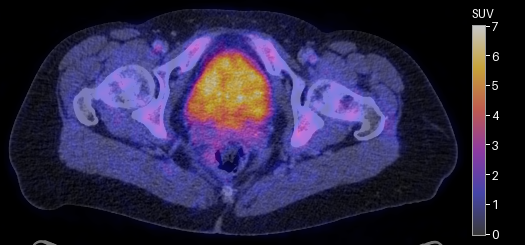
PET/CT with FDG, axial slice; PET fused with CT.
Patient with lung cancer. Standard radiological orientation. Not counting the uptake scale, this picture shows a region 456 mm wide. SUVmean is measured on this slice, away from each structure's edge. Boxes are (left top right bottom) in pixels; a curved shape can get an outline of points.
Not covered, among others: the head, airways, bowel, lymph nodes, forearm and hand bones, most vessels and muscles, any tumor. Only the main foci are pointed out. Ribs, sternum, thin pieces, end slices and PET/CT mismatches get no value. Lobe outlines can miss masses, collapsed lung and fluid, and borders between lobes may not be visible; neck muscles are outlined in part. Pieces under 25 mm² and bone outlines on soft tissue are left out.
Pelvic level.
| Structure | Location | Uptake |
|---|---|---|
| urinary bladder | (184 49 274 125) | peak SUV 7.0 in this picture |
| right femoral artery | (153 41 161 49) | - |
| left femoral vein | (298 50 307 61) | - |
| right femoral vein | (159 42 167 50) | - |
| left gluteus maximus | (244 138 395 212) | SUVmean about 0.9 |
| right gluteus maximus | (62 124 207 206) | SUVmean about 1.0 |
| right gluteus medius | (61 75 75 104) | - |
| left iliopsoas | (318 53 357 86) | SUVmean about 1.2 |
| right iliopsoas | (122 39 152 60) | SUVmean about 1.0 |
| left acetabulum, superior pubic ramus and ischium | outline 247,35 271,42 284,63 303,81 300,103 307,102 323,121 306,143 300,146 292,144 295,130 292,76 284,69 278,75 270,74 248,44 | SUVmean about 2.2 |
| right acetabulum, superior pubic ramus and ischium | outline 208,33 218,34 211,39 197,63 191,69 175,69 167,78 169,94 163,108 166,137 155,137 131,115 159,95 161,85 153,70 177,58 193,41 | SUVmean about 2.0 |
| coccyx or lowest sacrum | (222 187 232 200) | - |
| left femur | (306 78 384 139) | SUVmean about 1.3 |
| right femur | (74 64 154 124) | SUVmean about 1.3 |